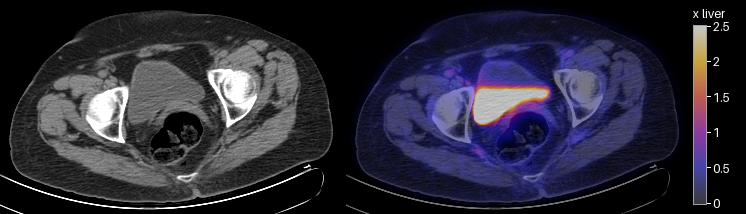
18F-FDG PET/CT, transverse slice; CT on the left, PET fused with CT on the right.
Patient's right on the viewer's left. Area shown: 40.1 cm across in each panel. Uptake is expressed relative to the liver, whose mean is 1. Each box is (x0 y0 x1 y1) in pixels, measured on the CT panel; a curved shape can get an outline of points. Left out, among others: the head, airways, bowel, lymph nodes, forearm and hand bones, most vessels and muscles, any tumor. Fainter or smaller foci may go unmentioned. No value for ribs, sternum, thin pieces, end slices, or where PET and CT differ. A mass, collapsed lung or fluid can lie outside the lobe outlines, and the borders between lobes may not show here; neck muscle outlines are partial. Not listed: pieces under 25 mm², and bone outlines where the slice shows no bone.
Pelvic level.
Outlined structures:
- Urinary bladder: (128 61 203 122); peak above 2.5 times the liver's mean, the top of the scale
- Left external iliac or femoral artery: (219 50 227 57)
- Right external iliac or femoral artery: (98 71 106 77)
- Left external iliac or femoral vein: (213 57 218 66)
- Right external iliac or femoral vein: (108 76 116 84)
- Left gluteus maximus: outline 290,106 294,110 294,120 279,142 224,172 210,172 213,161 225,148; mean uptake 0.2 times the liver's
- Right gluteus maximus: (56 143 164 186); mean uptake 0.3 times the liver's
- Left gluteus medius: (272 68 294 108); mean uptake 0.2 times the liver's
- Right gluteus medius: (38 107 71 142); mean uptake 0.3 times the liver's
- Left gluteus minimus: (259 65 274 104)
- Right gluteus minimus: (67 106 93 134); mean uptake 0.3 times the liver's
- Left iliopsoas: (221 46 257 68); mean uptake 0.3 times the liver's
- Right iliopsoas: (70 75 107 89); mean uptake 0.3 times the liver's
- Left hip bone around the acetabulum: (208 69 255 126); mean uptake 0.2 times the liver's
- Right ilium and acetabulum: (89 87 127 142); mean uptake 0.2 times the liver's
- Coccyx or lowest sacrum: (177 173 196 181)
- Left femur: (223 70 256 102); mean uptake 0.1 times the liver's
- Right femur: (87 96 113 122)
On PET there is increased uptake at (127 88 201 124), in or next to the urinary bladder (peak above 2.5 times the liver's mean, the top of the scale).